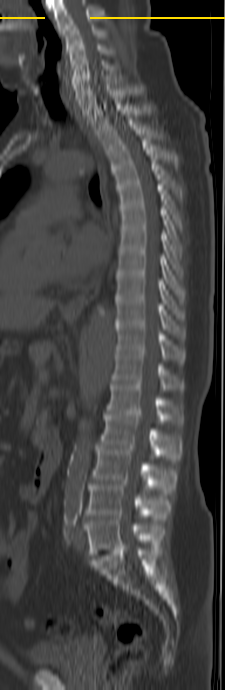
The yellow line on this side view shows where the following axial slice lies.
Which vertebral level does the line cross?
The line crosses the C2 vertebral body.
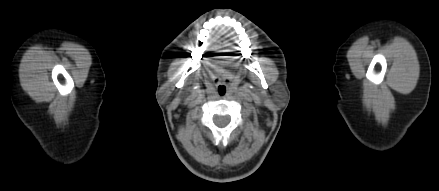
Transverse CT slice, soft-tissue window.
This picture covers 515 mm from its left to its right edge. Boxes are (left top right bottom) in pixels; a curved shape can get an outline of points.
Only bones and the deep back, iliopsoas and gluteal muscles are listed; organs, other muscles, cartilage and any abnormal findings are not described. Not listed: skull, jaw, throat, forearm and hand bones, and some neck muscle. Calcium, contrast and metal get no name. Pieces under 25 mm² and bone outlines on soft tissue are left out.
[{"structure": "C2 vertebra", "location": "(202 101 241 145)"}, {"structure": "left humerus", "location": "(367 54 385 83)"}, {"structure": "right humerus", "location": "(52 65 72 94)"}]